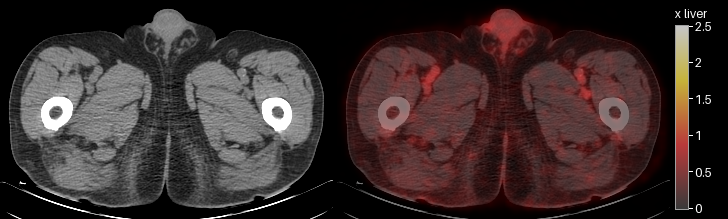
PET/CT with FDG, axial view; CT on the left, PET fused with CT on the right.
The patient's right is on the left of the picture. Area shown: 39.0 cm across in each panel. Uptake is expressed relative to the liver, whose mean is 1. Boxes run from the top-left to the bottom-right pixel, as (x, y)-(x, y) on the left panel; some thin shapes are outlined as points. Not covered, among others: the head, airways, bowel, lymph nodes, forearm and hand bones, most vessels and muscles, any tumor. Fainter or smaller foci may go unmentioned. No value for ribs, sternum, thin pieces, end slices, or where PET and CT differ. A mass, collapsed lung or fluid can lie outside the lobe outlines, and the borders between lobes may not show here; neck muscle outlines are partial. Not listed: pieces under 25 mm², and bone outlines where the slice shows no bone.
Upper thighs.
Left gluteus maximus, (224, 147)-(276, 187), mean uptake 0.3 times the liver's. The right gluteus maximus is at (46, 145)-(112, 187), mean uptake 0.3 times the liver's. Left femur, (261, 97)-(291, 131), mean uptake 0.2 times the liver's. Right femur (41, 96)-(72, 130): mean uptake 0.3 times the liver's.